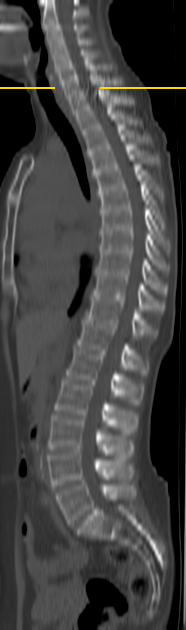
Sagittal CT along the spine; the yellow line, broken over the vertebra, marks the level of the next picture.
The line crosses the C7 vertebral body.
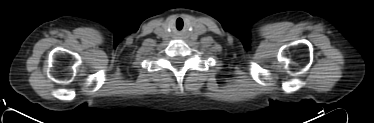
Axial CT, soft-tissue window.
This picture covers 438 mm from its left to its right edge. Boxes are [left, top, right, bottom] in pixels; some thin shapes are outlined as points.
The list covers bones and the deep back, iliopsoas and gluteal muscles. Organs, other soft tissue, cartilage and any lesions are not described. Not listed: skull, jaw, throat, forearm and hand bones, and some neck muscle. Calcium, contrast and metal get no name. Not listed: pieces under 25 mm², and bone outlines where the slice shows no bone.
Labeled structures:
C7: [165, 40, 193, 56] and outline 186,63 194,63 194,65 184,72 181,88 172,70 162,65 170,65 179,71
Part of T1: [186, 58, 207, 70] and [148, 60, 169, 71]
Left rib 1: [207, 59, 213, 63]
Right rib 1: [142, 61, 148, 66]
Left clavicle: [252, 64, 271, 83]
Right clavicle: [83, 71, 103, 89]
Left humerus: [278, 39, 313, 76]
Right humerus: [47, 47, 80, 84]
Left scapula: [283, 76, 301, 91]
Right scapula: [54, 85, 73, 98]
Left paraspinal muscles: [185, 71, 203, 90]
Right paraspinal muscles: [152, 71, 173, 89]